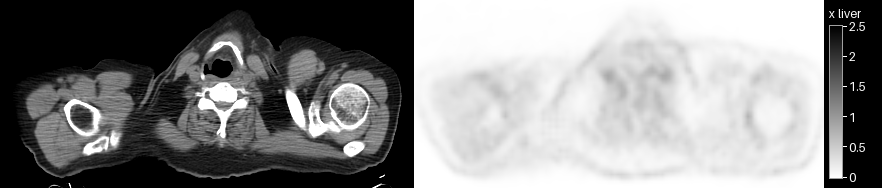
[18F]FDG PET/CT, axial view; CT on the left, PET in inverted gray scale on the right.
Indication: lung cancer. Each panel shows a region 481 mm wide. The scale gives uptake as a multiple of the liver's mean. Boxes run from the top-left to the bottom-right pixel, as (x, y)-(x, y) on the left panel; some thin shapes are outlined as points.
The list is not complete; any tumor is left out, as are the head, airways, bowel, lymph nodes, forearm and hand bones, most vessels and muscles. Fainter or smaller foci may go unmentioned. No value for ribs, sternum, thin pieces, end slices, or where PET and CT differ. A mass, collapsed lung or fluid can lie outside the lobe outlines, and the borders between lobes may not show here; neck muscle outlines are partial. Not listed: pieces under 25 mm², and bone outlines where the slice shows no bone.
The slice passes through the middle of the neck.
Left deep back muscles (part) (230, 119)-(249, 141): mean uptake 0.4 times the liver's. The right deep back muscles (part) are at (192, 120)-(210, 136). Left clavicle: (287, 93)-(308, 132). Right clavicle at (111, 135)-(117, 144). Left humerus (329, 84)-(369, 131): mean uptake 0.2 times the liver's. Right humerus, (64, 99)-(100, 135), mean uptake 0.3 times the liver's. The left scapula is at (309, 103)-(341, 136) and (344, 140)-(364, 155), mean uptake 0.3 times the liver's. Right scapula (84, 134)-(108, 153): mean uptake 0.2 times the liver's. Cervical vertebrae (parts of two levels), outline (220, 83) (227, 83) (234, 89) (242, 88) (248, 93) (237, 90) (232, 100) (213, 99) (209, 90) (204, 93) (203, 98) (220, 114) (233, 106) (244, 105) (234, 108) (225, 121) (221, 120) (213, 108) (200, 108) (201, 97) (196, 95) (203, 88) (209, 89) and (234, 98)-(247, 105) and (207, 100)-(225, 113) and (217, 121)-(225, 137), mean uptake 0.5 times the liver's.